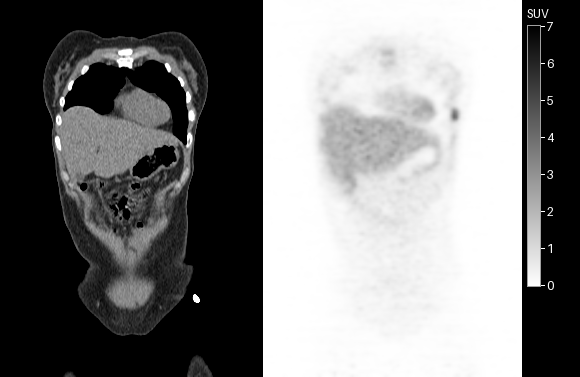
FDG PET/CT, coronal reformat; left: CT; right: PET, darker meaning more uptake.
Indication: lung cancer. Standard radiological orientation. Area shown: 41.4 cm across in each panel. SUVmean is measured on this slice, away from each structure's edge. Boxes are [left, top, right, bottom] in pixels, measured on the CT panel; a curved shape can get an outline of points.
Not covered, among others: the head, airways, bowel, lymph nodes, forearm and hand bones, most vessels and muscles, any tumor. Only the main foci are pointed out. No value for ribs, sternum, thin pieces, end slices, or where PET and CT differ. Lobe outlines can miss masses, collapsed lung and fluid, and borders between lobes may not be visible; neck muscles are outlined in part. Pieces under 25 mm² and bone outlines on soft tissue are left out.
The plane lies in the front part of the trunk.
| Structure | Location | Uptake |
|---|---|---|
| gallbladder | [76, 174, 82, 179] | - |
| liver | [61, 107, 176, 177] | SUVmean about 2.1 |
| left lower lobe | [180, 137, 185, 142] | - |
| right middle lobe | [65, 75, 123, 112] | SUVmean about 0.4, well below the liver |
| left upper lobe | outline 152,62 162,66 164,72 175,79 184,94 184,108 186,111 185,136 180,136 179,138 174,134 174,120 168,103 154,91 146,91 136,83 133,83 126,74 126,71 136,73 | SUVmean about 0.3, well below the liver |
| right upper lobe | [87, 64, 124, 82] | - |
| stomach | [129, 144, 178, 179] | SUVmean about 0.7, well below the liver |
| myocardium | [151, 99, 170, 123] | - |
| left ventricle | [157, 105, 166, 119] | - |
| right ventricle | [118, 88, 158, 125] | SUVmean about 1.3, below the liver |
| sternum | [117, 49, 132, 68] | - |
| right ribs | [82, 66, 89, 74] and [69, 83, 72, 89] and [60, 98, 64, 106] and [57, 116, 60, 123] and [55, 137, 60, 149] | - |
| left ribs | [165, 64, 168, 72] and [177, 79, 182, 85] and [186, 92, 189, 102] and [189, 111, 193, 119] and [186, 133, 190, 147] | - |